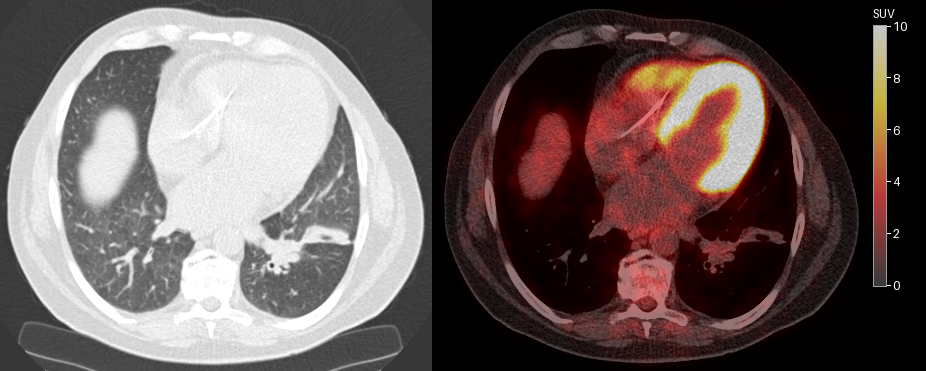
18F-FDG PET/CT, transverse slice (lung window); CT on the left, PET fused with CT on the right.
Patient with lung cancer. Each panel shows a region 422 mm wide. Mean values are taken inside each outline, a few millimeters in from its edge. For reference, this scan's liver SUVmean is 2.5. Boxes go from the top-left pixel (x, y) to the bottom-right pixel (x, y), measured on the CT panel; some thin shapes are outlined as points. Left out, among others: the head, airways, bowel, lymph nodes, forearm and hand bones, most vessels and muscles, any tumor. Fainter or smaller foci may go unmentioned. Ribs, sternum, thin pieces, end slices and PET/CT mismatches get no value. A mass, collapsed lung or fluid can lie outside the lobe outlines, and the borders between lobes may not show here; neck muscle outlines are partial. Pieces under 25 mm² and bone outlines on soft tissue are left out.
Lower chest and upper abdomen.
The liver is at (88, 120) to (128, 190). Lower lobe of the left lung, outline (357, 226) (356, 235) (353, 240) (353, 250) (351, 251) (350, 259) (348, 260) (347, 269) (333, 292) (316, 309) (301, 316) (286, 318) (285, 316) (272, 315) (264, 310) (258, 309) (243, 295) (243, 291) (240, 287) (240, 265) (243, 261) (243, 257) (252, 262) (261, 262) (270, 273) (280, 278) (296, 278) (304, 273) (311, 263) (319, 261) (324, 263) (334, 263) (343, 259) (349, 253) (353, 244) (353, 234) (350, 228) (356, 228), mean SUV 0.5, well below the liver. The lower lobe of the right lung is at (58, 153) to (194, 313), mean SUV 0.5, well below the liver. Middle lobe of the right lung, (58, 45) to (174, 167), mean SUV 0.5, well below the liver. The upper lobe of the left lung is at (289, 106) to (359, 230), mean SUV 0.6, well below the liver. Heart muscle, outline (294, 68) (313, 74) (324, 89) (328, 103) (327, 136) (321, 153) (304, 179) (279, 192) (269, 192) (265, 186) (284, 176) (300, 161) (317, 129) (318, 103) (311, 86) (295, 78) (278, 88) (259, 115) (234, 134) (230, 147) (221, 131) (228, 120) (263, 89), above the display maximum of SUV 10. Left atrium, (174, 151) to (264, 225), mean SUV 1.8, below the liver. Right atrium (148, 99) to (216, 175): mean SUV 2.4, similar to the liver. Left ventricle (229, 79) to (317, 185): mean SUV 5.9, well above the liver. Right ventricle (189, 62) to (290, 132): mean SUV 5.8, well above the liver. Aorta (214, 226) to (242, 253): mean SUV 2.2, similar to the liver. Left paraspinal muscles, (215, 320) to (267, 342), mean SUV 1.4. The right paraspinal muscles are at (149, 319) to (205, 339), mean SUV 1.4. Sternum: (193, 32) to (229, 41). The vertebrae (parts of two levels) are at (174, 259) to (250, 324) and (208, 322) to (214, 335), mean SUV 2.6. Right ribs: (57, 88) to (73, 133) and (49, 180) to (60, 229) and outline (72, 265) (104, 302) (120, 316) (136, 321) (117, 321) (103, 312) (81, 289) (72, 272) and (183, 285) to (189, 298). Left ribs: (355, 136) to (365, 185) and (355, 214) to (367, 256) and outline (337, 293) (336, 301) (328, 312) (308, 326) (299, 329) (272, 326) (313, 313).